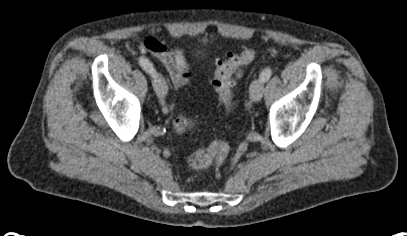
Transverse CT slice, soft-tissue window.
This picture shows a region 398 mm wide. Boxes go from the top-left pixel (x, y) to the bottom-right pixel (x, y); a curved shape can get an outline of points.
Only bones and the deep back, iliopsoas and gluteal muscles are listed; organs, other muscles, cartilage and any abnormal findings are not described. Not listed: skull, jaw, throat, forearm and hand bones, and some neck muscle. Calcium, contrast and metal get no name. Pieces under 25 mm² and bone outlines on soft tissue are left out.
Pelvis.
| Structure | Location |
|---|---|
| left ilium | (269, 64) to (321, 146) |
| right ilium | (92, 56) to (139, 140) |
| sacrum | (163, 191) to (241, 212) |
| left gluteus maximus | outline (357, 147) (364, 148) (364, 161) (361, 169) (353, 175) (297, 187) (259, 206) (246, 204) (249, 196) (282, 171) (295, 165) (325, 161) |
| right gluteus maximus | outline (52, 141) (62, 142) (92, 158) (139, 174) (153, 185) (161, 198) (161, 206) (146, 206) (128, 193) (61, 172) (52, 155) |
| left gluteus medius | (295, 73) to (368, 158) |
| right gluteus medius | (46, 70) to (120, 158) |
| left gluteus minimus | outline (329, 68) (338, 71) (341, 78) (333, 113) (313, 137) (302, 140) (325, 100) (326, 71) |
| right gluteus minimus | (71, 61) to (107, 129) |
| left iliopsoas | outline (317, 45) (324, 47) (327, 55) (308, 64) (304, 77) (293, 89) (276, 100) (266, 100) (266, 82) (281, 73) (303, 51) |
| right iliopsoas | outline (89, 42) (110, 48) (135, 70) (141, 71) (144, 90) (134, 95) (121, 86) (109, 69) (108, 59) (86, 50) |